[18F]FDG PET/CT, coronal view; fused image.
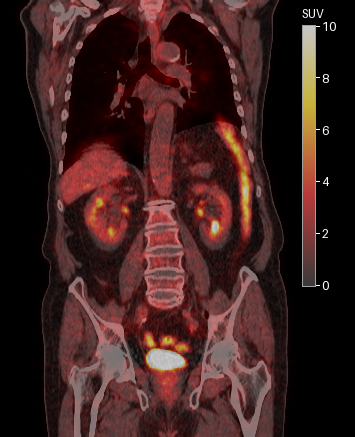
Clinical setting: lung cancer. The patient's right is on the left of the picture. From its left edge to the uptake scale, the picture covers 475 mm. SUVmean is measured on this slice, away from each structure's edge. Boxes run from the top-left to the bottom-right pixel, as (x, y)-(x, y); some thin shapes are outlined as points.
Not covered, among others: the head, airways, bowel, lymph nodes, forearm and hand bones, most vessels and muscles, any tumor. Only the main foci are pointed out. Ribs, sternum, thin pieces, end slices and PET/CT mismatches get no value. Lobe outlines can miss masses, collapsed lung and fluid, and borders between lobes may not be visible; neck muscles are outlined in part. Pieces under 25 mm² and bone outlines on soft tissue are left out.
The plane lies in the middle of the trunk.
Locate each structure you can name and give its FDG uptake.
Anatomy and uptake:
- Right adrenal gland: (118, 171)-(127, 179)
- Urinary bladder: (151, 351)-(181, 368); peak above SUV 10, the top of the scale
- Left kidney: (192, 184)-(231, 248); SUVmean 3.0
- Right kidney: (84, 186)-(126, 250); SUVmean 3.1
- Liver: (62, 150)-(125, 203); SUVmean 2.8
- Left lower lobe: (176, 77)-(240, 132); SUVmean 0.6
- Right lower lobe: (63, 81)-(143, 168); SUVmean 0.6
- Left upper lobe: (165, 13)-(228, 87); SUVmean 0.7
- Right upper lobe: (72, 13)-(136, 83); SUVmean 0.5
- Pancreas: (193, 167)-(210, 177); SUVmean 1.4
- Spleen: (237, 146)-(248, 170)
- Left atrium: (150, 94)-(159, 104)
- Aorta: (149, 103)-(172, 196) and (157, 43)-(179, 59); SUVmean 1.8
- Right iliac vein: (138, 304)-(143, 312)
- Portal and splenic vein: (199, 163)-(208, 166)
- Pulmonary artery: (166, 66)-(189, 83); SUVmean 1.7
- Left gluteus medius: (244, 281)-(272, 355); SUVmean 1.3
- Right gluteus medius: (59, 294)-(81, 368); SUVmean 1.3
- Left gluteus minimus: (234, 308)-(250, 357); SUVmean 1.1
- Right gluteus minimus: (77, 308)-(96, 363); SUVmean 1.0
- Left psoas: (180, 225)-(208, 293); SUVmean 1.3
- Left iliopsoas: (207, 279)-(239, 314); SUVmean 1.1
- Right psoas: (120, 233)-(142, 297); SUVmean 1.5
- Right iliopsoas: (89, 300)-(123, 322); SUVmean 1.4
- Left ilium, acetabulum and ischium: outline (242, 266) (247, 266) (255, 274) (257, 280) (250, 281) (233, 315) (231, 337) (235, 341) (237, 348) (236, 350) (220, 350) (212, 356) (212, 367) (219, 371) (221, 376) (217, 378) (211, 376) (202, 381) (197, 398) (197, 406) (196, 408) (191, 408) (188, 394) (192, 388) (196, 388) (201, 383) (201, 366) (208, 337) (208, 321) (212, 315) (219, 315) (234, 303) (241, 290) (240, 270); SUVmean 1.2
- Right ilium and acetabulum: outline (76, 278) (80, 278) (82, 281) (83, 295) (90, 308) (109, 323) (120, 324) (123, 330) (123, 340) (134, 371) (134, 382) (132, 380) (121, 380) (120, 377) (124, 372) (124, 366) (115, 355) (111, 353) (99, 355) (96, 352) (99, 339) (95, 324) (81, 302) (68, 290) (69, 285); SUVmean 1.2
- Right inferior pubic (ischiopubic) ramus and ischium: (137, 390)-(148, 410); SUVmean 0.9
- Sacrum: (148, 296)-(181, 307); SUVmean 2.2
- Right clavicle: (80, 0)-(98, 8) and (71, 0)-(75, 3); SUVmean 1.5
- Left femur: (210, 345)-(270, 436); SUVmean 0.8
- Right femur: (68, 351)-(125, 436); SUVmean 0.8
- Left humerus: (224, 0)-(248, 8); SUVmean 0.8
- Right humerus: (50, 0)-(65, 16)
- Right scapula: outline (70, 0) (78, 6) (86, 6) (89, 9) (89, 16) (77, 14) (70, 23) (65, 35) (61, 40) (55, 42) (53, 46) (52, 28) (54, 17) (62, 16) and (49, 86)-(53, 102); SUVmean 1.1
- Vertebrae (parts of 7 levels): (140, 0)-(162, 8) and (143, 8)-(159, 20) and (148, 201)-(172, 203) and (145, 203)-(175, 228) and (145, 229)-(181, 250) and (144, 251)-(183, 273) and (145, 276)-(183, 293); SUVmean 2.4
- Right ribs: (104, 9)-(117, 18) and (86, 24)-(95, 33) and (76, 43)-(81, 48) and (69, 58)-(73, 67) and (66, 75)-(71, 83) and (65, 92)-(69, 100) and (62, 111)-(66, 121) and (62, 133)-(65, 143) and (59, 161)-(61, 172) and (58, 201)-(61, 211)
- Left ribs: (190, 15)-(202, 22) and (208, 28)-(217, 35) and (223, 47)-(228, 53) and (229, 60)-(233, 67) and (231, 75)-(236, 83) and (234, 92)-(239, 100) and (237, 107)-(243, 115) and (241, 128)-(245, 138) and (248, 150)-(252, 162) and (257, 186)-(259, 196)
Increased uptake in or close to the left kidney lies at (197, 208)-(202, 215), (210, 219)-(222, 235) and (221, 199)-(222, 202); brightest of these: peak above SUV 10, the top of the scale. On PET there is increased uptake at (89, 197)-(103, 220), (107, 227)-(114, 237) and (122, 206)-(127, 213), in or next to the right kidney (highest among them: peak SUV 7.8 in this picture).
An area of increased uptake lies in the lower chest or upper abdomen, left of the midline, covering (223, 128)-(248, 230); peak above SUV 10, the top of the scale.
Further areas of uptake in the abdomen or pelvis: (162, 336)-(186, 350) and (145, 334)-(154, 346); highest among them: peak SUV 8.4 in this picture.